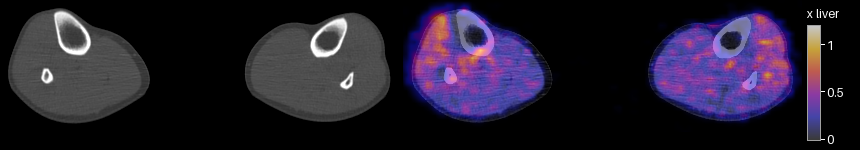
PET/CT with FDG, axial view (bone window); left: CT; right: fused PET/CT.
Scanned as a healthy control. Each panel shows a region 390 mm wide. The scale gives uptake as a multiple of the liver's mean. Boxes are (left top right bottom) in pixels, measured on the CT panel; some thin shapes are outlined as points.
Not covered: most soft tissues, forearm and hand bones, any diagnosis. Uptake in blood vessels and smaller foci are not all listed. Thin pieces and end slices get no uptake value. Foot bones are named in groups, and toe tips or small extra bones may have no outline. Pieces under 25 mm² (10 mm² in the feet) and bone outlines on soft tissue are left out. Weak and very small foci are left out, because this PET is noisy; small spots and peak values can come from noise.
The slice passes through the lower legs.
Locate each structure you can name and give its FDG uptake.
The left fibula is at (340 72 353 89). Right fibula at (41 68 52 84). Left tibia (310 17 347 58): mean uptake 0.1 times the liver's. Right tibia, (53 10 90 56), mean uptake 0.2 times the liver's.